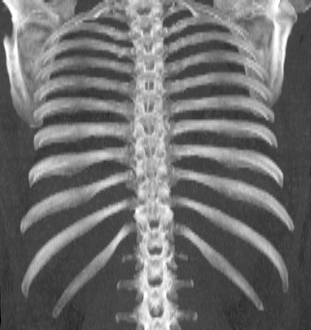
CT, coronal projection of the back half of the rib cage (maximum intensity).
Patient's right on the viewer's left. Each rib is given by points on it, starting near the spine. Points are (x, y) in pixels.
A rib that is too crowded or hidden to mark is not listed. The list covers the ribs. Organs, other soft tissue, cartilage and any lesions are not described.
Right 1st rib: (113, 4) (94, 17)
Right 2nd rib: (115, 15) (74, 19)
Right 3rd rib: (118, 34) (96, 26) (76, 29)
Right 4th rib: (120, 50) (98, 44) (78, 44)
Right 5th rib: (121, 66) (100, 61) (79, 63)
Right 6th rib: (121, 85) (100, 83) (79, 82)
Right 7th rib: (120, 108) (99, 105) (78, 104)
Right 8th rib: (120, 129) (99, 129) (78, 130)
Right 9th rib: (121, 154) (100, 155) (80, 161)
Right 10th rib: (123, 175) (102, 183) (82, 193)
Right 11th rib: (124, 204) (103, 212) (83, 225)
Right 12th rib: (125, 229) (105, 255) (85, 274)
Left 1st rib: (193, 11)
Left 2nd rib: (214, 11)
Left 3rd rib: (176, 27) (195, 20) (215, 21)
Left 4th rib: (178, 44) (197, 37) (218, 36)
Left 5th rib: (179, 65) (200, 58) (220, 55)
Left 6th rib: (179, 85) (200, 80) (221, 78)
Left 7th rib: (178, 106) (199, 103) (220, 102)
Left 8th rib: (178, 127) (199, 125) (220, 127)
Left 9th rib: (179, 150) (200, 150) (221, 155)
Left 10th rib: (181, 173) (202, 176) (223, 186)
Left 11th rib: (182, 201) (203, 209) (225, 221)
Left 12th rib: (183, 230) (205, 249) (226, 266)